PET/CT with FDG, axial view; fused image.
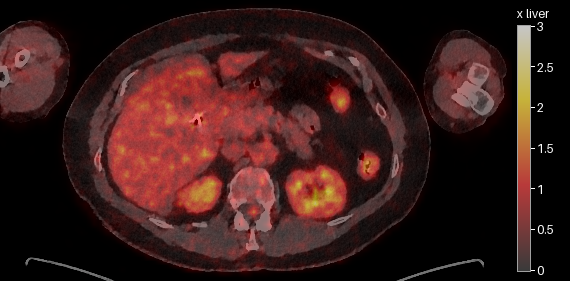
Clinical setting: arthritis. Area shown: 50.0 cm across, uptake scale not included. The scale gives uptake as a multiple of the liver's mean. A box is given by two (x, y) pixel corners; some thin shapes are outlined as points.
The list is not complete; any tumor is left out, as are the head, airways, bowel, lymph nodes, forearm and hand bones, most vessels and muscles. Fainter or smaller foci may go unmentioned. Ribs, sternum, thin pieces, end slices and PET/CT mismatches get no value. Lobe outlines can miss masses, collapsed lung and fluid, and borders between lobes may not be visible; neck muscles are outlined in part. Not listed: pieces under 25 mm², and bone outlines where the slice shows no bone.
The slice passes through the abdomen.
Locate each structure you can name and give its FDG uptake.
Anatomy and uptake:
- Left kidney: (287, 166)-(346, 217); mean uptake 1.4 times the liver's
- Right kidney: (178, 175)-(220, 212); mean uptake 1.5 times the liver's
- Liver: (107, 53)-(218, 214) and (218, 52)-(263, 77); mean uptake on this slice 1.0 times the whole liver's mean
- Pancreas: outline (256, 103) (271, 106) (274, 114) (278, 113) (285, 123) (295, 124) (307, 138) (311, 150) (309, 155) (301, 157) (298, 154) (290, 136) (281, 131) (280, 123) (255, 127) (254, 132) (243, 137) (227, 134) (222, 129) (222, 119) (227, 115); mean uptake 0.7 times the liver's
- Stomach: (224, 76)-(271, 105); mean uptake 0.6 times the liver's
- Aorta: (250, 144)-(274, 165); mean uptake 0.9 times the liver's
- Inferior vena cava: (221, 142)-(244, 158); mean uptake 0.8 times the liver's
- Portal and splenic vein: (254, 127)-(278, 133) and (285, 139)-(292, 149)
- Left deep back muscles: (261, 222)-(325, 253); mean uptake 0.2 times the liver's
- Right deep back muscles: (177, 225)-(243, 256); mean uptake 0.2 times the liver's
- Left humerus: (454, 95)-(467, 105)
- Vertebrae (parts of two levels): (229, 167)-(274, 207) and (260, 210)-(270, 229) and (234, 213)-(242, 229) and (238, 219)-(248, 230) and (246, 219)-(267, 249); mean uptake 0.7 times the liver's
- Right ribs: (95, 150)-(100, 170) and (149, 219)-(173, 227) and (194, 222)-(207, 226)
- Left ribs: (377, 104)-(385, 118) and (391, 156)-(397, 176) and (326, 214)-(351, 226)
On PET there is increased uptake at (312, 194)-(317, 205) and (325, 189)-(331, 194), in or next to the left kidney (brightest of these: peak uptake 2.4 times the liver's mean).